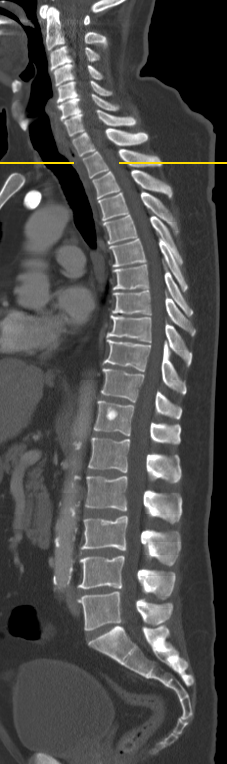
Sagittal CT along the spine; the yellow line, broken over the vertebra, marks the level of the next picture.
The slice is at T2.
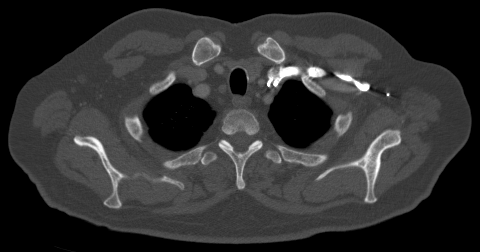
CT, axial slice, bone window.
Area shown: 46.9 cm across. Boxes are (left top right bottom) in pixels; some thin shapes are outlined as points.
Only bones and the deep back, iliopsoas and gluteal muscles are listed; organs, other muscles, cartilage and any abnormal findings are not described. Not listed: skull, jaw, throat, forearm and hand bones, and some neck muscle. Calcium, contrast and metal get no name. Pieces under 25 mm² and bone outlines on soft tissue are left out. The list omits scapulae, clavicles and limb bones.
The T2 vertebra is at (222 109 258 134) and outline 219,143 232,147 237,153 245,152 250,146 258,146 261,143 261,148 245,159 241,175 244,181 242,188 236,185 237,173 233,159 220,148. Part of T3 at (202 152 216 165) and (265 150 281 163) and (220 139 230 146) and (251 141 259 146). Left 1st rib: (303 81 324 95). Left 2nd rib: (336 113 350 135). Left 3rd rib: (276 146 326 165). Right 1st rib: (149 72 175 94). The right 2nd rib is at (125 116 141 140). Right 3rd rib: (165 145 207 168). The left deep back muscles are at (246 156 278 186). Right deep back muscles at (202 156 233 188).